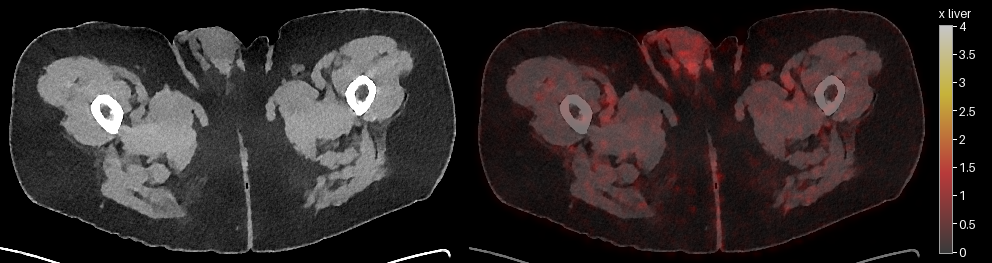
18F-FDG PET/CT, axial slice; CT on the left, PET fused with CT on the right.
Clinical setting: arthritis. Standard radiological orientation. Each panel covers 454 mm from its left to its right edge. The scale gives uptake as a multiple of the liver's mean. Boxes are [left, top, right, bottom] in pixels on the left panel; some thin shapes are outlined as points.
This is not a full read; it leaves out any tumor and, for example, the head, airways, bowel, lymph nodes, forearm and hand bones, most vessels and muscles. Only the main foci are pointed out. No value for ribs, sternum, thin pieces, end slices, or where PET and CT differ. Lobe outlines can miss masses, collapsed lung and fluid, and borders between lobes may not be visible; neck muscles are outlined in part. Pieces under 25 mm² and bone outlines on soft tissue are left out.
Level of the upper thighs, below the pelvic bones.
Structures:
Left gluteus maximus: [316, 140, 381, 204]; mean uptake 0.3 times the liver's
Right gluteus maximus: [104, 160, 174, 213]; mean uptake 0.3 times the liver's
Left femur: [346, 74, 376, 115]; mean uptake 0.3 times the liver's
Right femur: [91, 93, 122, 133]; mean uptake 0.2 times the liver's